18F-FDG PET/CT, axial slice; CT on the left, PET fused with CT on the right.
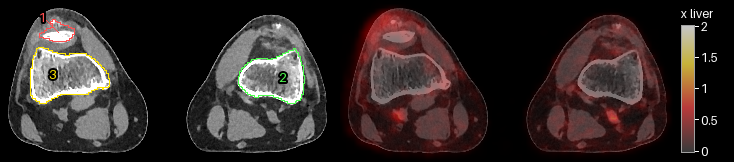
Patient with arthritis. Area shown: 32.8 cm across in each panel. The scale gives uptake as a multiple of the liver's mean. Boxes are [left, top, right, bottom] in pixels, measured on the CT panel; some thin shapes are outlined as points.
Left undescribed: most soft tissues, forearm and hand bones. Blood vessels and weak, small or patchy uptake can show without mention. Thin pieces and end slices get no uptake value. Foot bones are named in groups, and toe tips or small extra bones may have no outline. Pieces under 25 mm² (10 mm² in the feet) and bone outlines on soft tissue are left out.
At or near the knees.
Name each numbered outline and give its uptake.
1: right patella, mean uptake 0.3 times the liver's
2: left femur, mean uptake 0.1 times the liver's
3: right femur, mean uptake 0.1 times the liver's